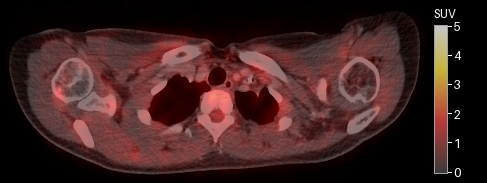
18F-FDG PET/CT, transverse slice; fused image.
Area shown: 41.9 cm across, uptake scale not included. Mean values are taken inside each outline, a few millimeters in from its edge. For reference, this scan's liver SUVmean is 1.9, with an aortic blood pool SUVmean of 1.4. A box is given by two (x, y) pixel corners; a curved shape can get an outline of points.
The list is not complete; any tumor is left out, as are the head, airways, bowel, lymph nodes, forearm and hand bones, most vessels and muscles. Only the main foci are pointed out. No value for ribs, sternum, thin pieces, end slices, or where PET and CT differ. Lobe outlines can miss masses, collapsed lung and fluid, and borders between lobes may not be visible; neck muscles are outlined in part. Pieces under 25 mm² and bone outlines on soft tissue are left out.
The slice passes through the thoracic inlet.
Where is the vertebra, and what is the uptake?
At (201, 90)-(231, 112) and (198, 117)-(233, 141); mean SUV 1.7.
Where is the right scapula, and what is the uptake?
At (76, 91)-(115, 114) and (73, 120)-(93, 146); mean SUV 0.8.
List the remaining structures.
Left paraspinal muscles: (220, 128)-(248, 150); mean SUV 0.8
Right paraspinal muscles: (181, 127)-(211, 152); mean SUV 0.7
Right clavicle: (161, 46)-(200, 64); mean SUV 0.8
Left humerus: (338, 57)-(379, 105); mean SUV 0.5
Upper lobe of the right lung: (151, 76)-(208, 123); mean SUV 0.6, well below the liver
Left clavicle: outline (243, 52) (255, 52) (269, 58) (282, 71) (287, 82) (242, 60) (240, 53) and (313, 110)-(329, 117); mean SUV 0.7
Left scapula: (348, 105)-(377, 133) and (317, 80)-(329, 111); mean SUV 0.4
Upper lobe of the left lung: (235, 90)-(277, 123); mean SUV 0.6, well below the liver
Right ribs: (152, 82)-(166, 93) and (138, 111)-(150, 123) and (172, 126)-(181, 131)
Left ribs: (269, 88)-(280, 101) and (280, 117)-(290, 129)
Right humerus: (52, 58)-(93, 102); mean SUV 0.6